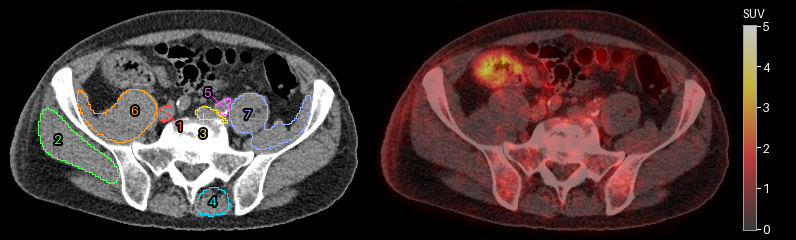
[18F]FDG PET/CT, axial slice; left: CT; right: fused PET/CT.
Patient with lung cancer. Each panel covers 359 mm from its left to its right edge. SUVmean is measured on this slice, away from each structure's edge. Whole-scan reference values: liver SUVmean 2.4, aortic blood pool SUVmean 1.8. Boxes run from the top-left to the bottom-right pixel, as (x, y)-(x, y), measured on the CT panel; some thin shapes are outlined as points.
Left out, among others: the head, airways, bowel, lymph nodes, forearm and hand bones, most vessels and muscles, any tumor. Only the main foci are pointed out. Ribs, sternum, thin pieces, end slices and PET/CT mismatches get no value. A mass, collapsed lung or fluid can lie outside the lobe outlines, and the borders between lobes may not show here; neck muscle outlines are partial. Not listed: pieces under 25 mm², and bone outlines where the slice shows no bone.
The slice passes through the pelvis.
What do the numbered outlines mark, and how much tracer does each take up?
1: right iliac vein
2: right gluteus medius, SUVmean 0.5
3: left iliac vein
4: left deep back muscles, SUVmean 0.5
5: left iliac artery
6: right iliopsoas, SUVmean 0.6
7: left iliopsoas, SUVmean 0.5
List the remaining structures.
Right iliac artery: (177, 96)-(190, 109)
Right deep back muscles: (151, 186)-(184, 214); SUVmean 0.5
Left gluteus maximus: (265, 190)-(296, 206)
Right gluteus maximus: (66, 173)-(119, 202); SUVmean 0.3
Left gluteus medius: (266, 110)-(339, 191); SUVmean 0.4
Left ilium: outline (316, 80) (324, 81) (333, 92) (324, 119) (301, 142) (270, 161) (262, 181) (261, 200) (244, 214) (235, 214) (234, 184) (255, 156) (282, 149) (298, 138) (308, 125); SUVmean 1.2
Right ilium: outline (63, 67) (71, 70) (74, 99) (85, 123) (111, 143) (130, 144) (131, 154) (150, 178) (144, 209) (135, 208) (126, 200) (122, 175) (111, 150) (78, 128) (58, 103) (52, 78); SUVmean 1.2
Sacrum: (132, 127)-(253, 202); SUVmean 1.0
Vertebra: (188, 126)-(205, 131)